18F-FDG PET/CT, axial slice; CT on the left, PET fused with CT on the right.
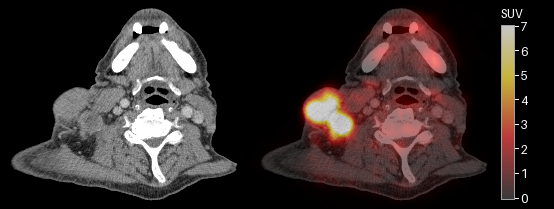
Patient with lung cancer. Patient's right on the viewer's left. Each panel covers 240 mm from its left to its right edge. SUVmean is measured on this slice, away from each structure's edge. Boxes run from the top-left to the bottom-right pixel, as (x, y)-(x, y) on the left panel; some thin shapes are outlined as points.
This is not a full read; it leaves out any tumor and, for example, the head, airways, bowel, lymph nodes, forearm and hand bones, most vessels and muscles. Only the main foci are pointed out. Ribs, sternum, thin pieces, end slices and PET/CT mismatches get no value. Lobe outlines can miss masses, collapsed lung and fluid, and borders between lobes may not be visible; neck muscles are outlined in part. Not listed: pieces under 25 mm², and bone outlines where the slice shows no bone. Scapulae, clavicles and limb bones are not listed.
Level of the middle cervical spine.
Anatomy and uptake:
Left deep back muscles (part): (162, 152)-(183, 172); SUVmean about 0.3
Right deep back muscles (part): (116, 153)-(143, 174); SUVmean about 0.5
Cervical vertebrae (parts of two levels): (133, 109)-(171, 137) and outline (133, 126) (146, 136) (142, 135) (140, 140) (152, 149) (160, 146) (175, 130) (181, 133) (180, 139) (167, 140) (155, 156) (158, 169) (165, 178) (163, 182) (159, 182) (153, 174) (152, 156) (144, 146) (126, 139) (124, 133) (127, 130) (131, 132) and (162, 126)-(169, 134); SUVmean about 1.0
A focus of increased uptake lies at the level of the middle of the neck, far right of the midline, at (53, 89)-(104, 141); peak over SUV 7, where the scale ends. A focus of increased uptake lies at the level of the middle of the neck, over 4 cm in front of the spine, left of the midline, at (181, 56)-(186, 64); peak SUV 2.8 in this picture.